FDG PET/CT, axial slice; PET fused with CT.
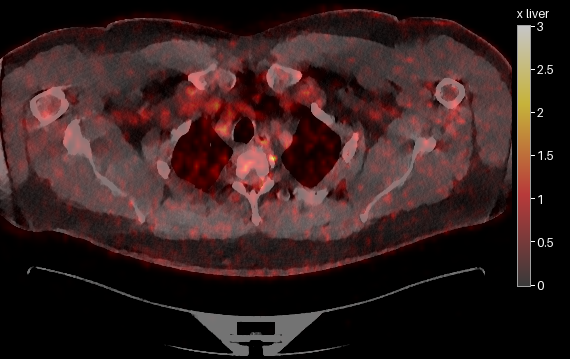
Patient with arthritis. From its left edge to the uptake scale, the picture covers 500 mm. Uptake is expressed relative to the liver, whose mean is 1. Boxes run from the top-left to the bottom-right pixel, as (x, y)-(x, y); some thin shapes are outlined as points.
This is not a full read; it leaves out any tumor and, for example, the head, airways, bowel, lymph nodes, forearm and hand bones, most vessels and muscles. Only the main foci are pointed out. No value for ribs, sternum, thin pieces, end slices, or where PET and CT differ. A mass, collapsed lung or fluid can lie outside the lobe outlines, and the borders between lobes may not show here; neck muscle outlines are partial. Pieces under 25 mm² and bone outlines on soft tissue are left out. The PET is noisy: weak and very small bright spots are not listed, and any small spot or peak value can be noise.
Level of the thoracic inlet.
| Structure | Location | Uptake |
|---|---|---|
| left upper lobe | (282, 110)-(343, 188) | mean uptake 0.3 times the liver's |
| right upper lobe | (169, 118)-(231, 191) | mean uptake 0.5 times the liver's |
| left deep back muscles | (260, 196)-(293, 227) | mean uptake 0.4 times the liver's |
| right deep back muscles | (214, 193)-(250, 229) | mean uptake 0.3 times the liver's |
| left clavicle | (269, 63)-(300, 86) | mean uptake 0.5 times the liver's |
| right clavicle | (189, 64)-(232, 89) | mean uptake 0.5 times the liver's |
| left humerus | (436, 77)-(464, 108) | mean uptake 0.5 times the liver's |
| right humerus | (29, 86)-(66, 125) | mean uptake 0.6 times the liver's |
| left scapula | outline (418, 138) (433, 138) (435, 146) (432, 151) (417, 157) (407, 179) (382, 195) (364, 222) (362, 215) (370, 204) (388, 187) (401, 180) (410, 168) | mean uptake 0.5 times the liver's |
| right scapula | outline (72, 123) (76, 123) (80, 134) (89, 140) (92, 162) (97, 171) (132, 198) (145, 218) (143, 222) (138, 220) (129, 198) (116, 195) (104, 185) (85, 157) (70, 156) (67, 152) (64, 138) | mean uptake 0.4 times the liver's |
| vertebrae (parts of two levels) | (236, 150)-(269, 177) and (264, 181)-(272, 188) and (235, 183)-(243, 188) and outline (233, 184) (239, 189) (244, 189) (250, 196) (257, 195) (262, 187) (266, 189) (272, 184) (271, 189) (262, 192) (255, 203) (260, 219) (257, 225) (252, 220) (252, 204) (243, 194) (233, 188) and (275, 190)-(289, 202) | mean uptake 0.8 times the liver's |
| right ribs | (171, 119)-(190, 140) and (157, 161)-(166, 177) | - |
| left ribs | (311, 101)-(334, 123) and (345, 131)-(357, 160) and (269, 157)-(273, 165) and (295, 188)-(329, 201) | - |